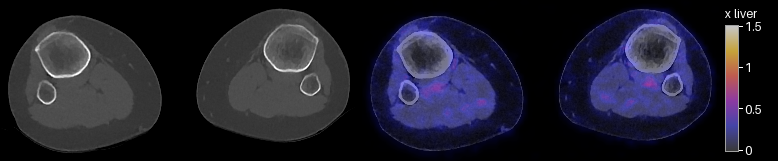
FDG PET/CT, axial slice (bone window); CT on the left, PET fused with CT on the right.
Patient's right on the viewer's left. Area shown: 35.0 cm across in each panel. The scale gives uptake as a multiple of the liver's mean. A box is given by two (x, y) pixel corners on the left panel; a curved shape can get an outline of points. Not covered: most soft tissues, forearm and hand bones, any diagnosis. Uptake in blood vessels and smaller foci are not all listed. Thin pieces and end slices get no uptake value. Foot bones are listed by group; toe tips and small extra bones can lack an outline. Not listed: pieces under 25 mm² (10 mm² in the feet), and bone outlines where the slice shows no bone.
At or near the knees.
| Structure | Location | Uptake |
|---|---|---|
| left fibula | (300, 73)-(321, 95) | mean uptake 0.1 times the liver's |
| right fibula | (36, 80)-(57, 104) | mean uptake 0.1 times the liver's |
| left tibia | (263, 24)-(319, 72) | mean uptake 0.1 times the liver's |
| right tibia | (35, 30)-(90, 78) | mean uptake 0.1 times the liver's |